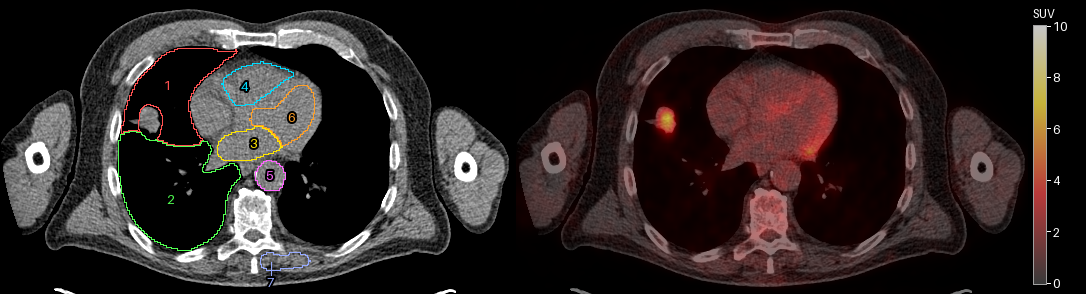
[18F]FDG PET/CT, axial view; CT on the left, PET fused with CT on the right.
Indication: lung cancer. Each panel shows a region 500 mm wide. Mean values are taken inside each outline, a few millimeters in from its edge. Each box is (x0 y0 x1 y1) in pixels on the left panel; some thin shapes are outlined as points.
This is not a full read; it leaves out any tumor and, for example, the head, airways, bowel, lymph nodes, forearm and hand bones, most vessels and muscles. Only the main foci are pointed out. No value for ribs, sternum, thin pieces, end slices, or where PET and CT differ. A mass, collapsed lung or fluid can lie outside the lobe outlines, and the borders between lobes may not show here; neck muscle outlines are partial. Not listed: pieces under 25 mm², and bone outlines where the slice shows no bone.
The slice passes through the chest.
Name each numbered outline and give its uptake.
1: right middle lobe, SUVmean 0.4
2: right lower lobe, SUVmean 0.5
3: left atrium, SUVmean 1.5
4: right ventricle, SUVmean 1.3
5: aorta, SUVmean 1.7
6: left ventricle, SUVmean 2.0
7: left deep back muscles, SUVmean 0.7
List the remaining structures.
Left lower lobe: (278 146 388 244); SUVmean 0.5
Left upper lobe: (252 44 388 151); SUVmean 0.3
Myocardium: outline 300,75 313,77 319,83 325,97 325,111 313,139 300,150 286,151 283,146 297,140 314,119 314,92 307,84 297,84 274,107 255,107 255,103 284,81; SUVmean 2.5
Right atrium: (189 75 233 137); SUVmean 1.4
Right deep back muscles: (200 254 248 271); SUVmean 1.0
Left humerus: (455 152 476 181); SUVmean 0.4
Right humerus: (25 142 49 173); SUVmean 0.7
Sternum: (234 31 277 45)
Vertebrae (parts of two levels): (218 188 285 259) and (251 257 256 271); SUVmean 1.8
Right ribs: (126 57 153 84) and (111 112 120 142) and (109 168 120 196) and (129 225 153 253) and (178 248 203 261)
Left ribs: (343 49 359 62) and (383 92 396 119) and (389 145 397 170) and (381 188 394 211) and outline 361,232 367,232 368,234 364,241 347,253 339,256 332,256 331,254 328,256 326,254 337,251
A focus of increased uptake lies in the right lung field, in or next to the right middle lobe, at (142 109 158 134); peak SUV 6.9 in this picture.